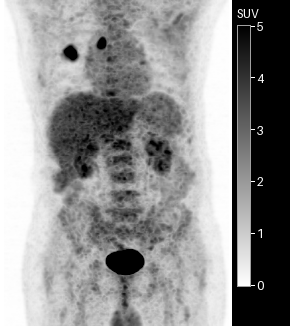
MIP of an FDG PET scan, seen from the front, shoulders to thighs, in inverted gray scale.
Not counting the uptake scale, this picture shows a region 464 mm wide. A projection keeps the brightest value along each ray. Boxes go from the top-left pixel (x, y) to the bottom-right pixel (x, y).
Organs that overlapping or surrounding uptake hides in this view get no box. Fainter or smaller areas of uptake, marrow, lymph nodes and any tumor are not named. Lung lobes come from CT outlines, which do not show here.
From top to bottom:
Spleen: (133, 90) to (185, 149); projected value about SUV 2.8
Liver: (46, 90) to (146, 177); projected value about SUV 3.7
Left kidney: (142, 133) to (176, 180); peak above SUV 5, the top of the scale
Right kidney: (69, 138) to (102, 182); peak above SUV 5, the top of the scale
Urinary bladder: (104, 248) to (144, 276); peak above SUV 5, the top of the scale
Focal uptake in the right lung field, in or next to the right upper lobe, at (62, 44) to (77, 59): peak above SUV 5, the top of the scale. A focus of increased uptake lies in the chest, right of the midline, at (95, 37) to (106, 50); peak above SUV 5, the top of the scale.